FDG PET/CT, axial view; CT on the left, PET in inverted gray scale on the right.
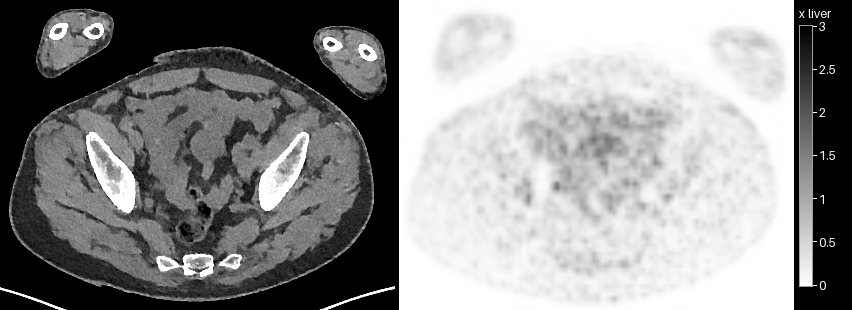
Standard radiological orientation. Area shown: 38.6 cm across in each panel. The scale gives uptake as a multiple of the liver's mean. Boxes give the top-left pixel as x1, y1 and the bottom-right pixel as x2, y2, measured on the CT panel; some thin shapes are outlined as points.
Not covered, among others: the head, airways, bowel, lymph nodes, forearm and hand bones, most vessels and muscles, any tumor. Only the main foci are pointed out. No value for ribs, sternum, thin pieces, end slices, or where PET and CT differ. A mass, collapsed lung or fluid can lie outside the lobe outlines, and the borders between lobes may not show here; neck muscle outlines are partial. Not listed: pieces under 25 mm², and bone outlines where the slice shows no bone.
The slice passes through the pelvis.
Left external iliac artery: x1=251 y1=133 x2=263 y2=149 and x1=244 y1=154 x2=254 y2=164. Right external iliac artery at x1=120 y1=118 x2=131 y2=131. Left external iliac vein at x1=238 y1=157 x2=253 y2=179. Right external iliac vein at x1=129 y1=130 x2=142 y2=151. The left gluteus maximus is at outline 343,200 347,201 347,208 330,233 260,273 253,276 243,274 241,264 261,243 317,210, mean uptake 0.2 times the liver's. The right gluteus maximus is at outline 40,192 57,206 130,238 156,267 156,279 141,279 64,239 44,214 38,200, mean uptake 0.2 times the liver's. Left gluteus medius, outline 334,138 347,140 354,150 354,180 347,196 275,223 275,218 297,193 328,165, mean uptake 0.2 times the liver's. Right gluteus medius x1=37 y1=140 x2=93 y2=209: mean uptake 0.2 times the liver's. Left gluteus minimus outline 323,132 330,133 333,140 325,150 321,166 293,196 288,197 289,190 308,162 312,140: mean uptake 0.2 times the liver's. Right gluteus minimus, outline 69,130 80,138 88,168 105,193 107,202 89,188 72,163 64,137, mean uptake 0.3 times the liver's. Left iliopsoas, outline 303,110 314,114 313,125 295,132 270,162 258,165 252,157 254,147 267,140 286,118, mean uptake 0.2 times the liver's. Right iliopsoas x1=80 y1=113 x2=131 y2=162: mean uptake 0.2 times the liver's. Left ilium x1=258 y1=132 x2=308 y2=209: mean uptake 0.5 times the liver's. Right ilium, x1=86 y1=132 x2=134 y2=212, mean uptake 0.5 times the liver's. The sacrum is at x1=157 y1=254 x2=213 y2=276 and x1=218 y1=254 x2=240 y2=268, mean uptake 0.5 times the liver's.